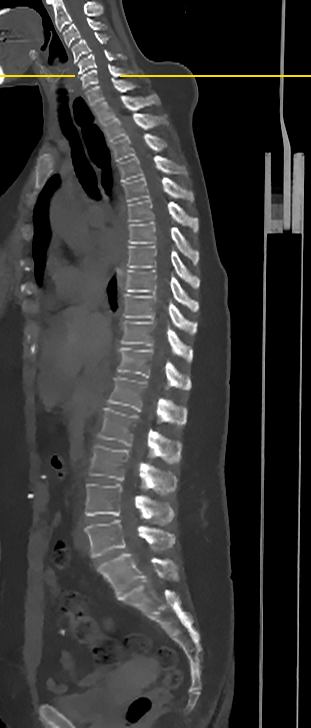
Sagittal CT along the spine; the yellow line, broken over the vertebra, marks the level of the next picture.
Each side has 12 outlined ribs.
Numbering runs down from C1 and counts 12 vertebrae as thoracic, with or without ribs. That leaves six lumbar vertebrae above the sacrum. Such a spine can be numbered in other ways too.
The line crosses the C6 vertebral body.
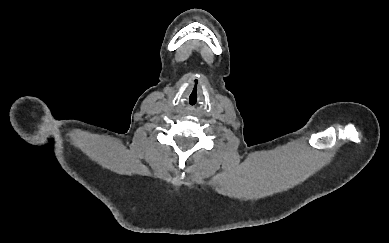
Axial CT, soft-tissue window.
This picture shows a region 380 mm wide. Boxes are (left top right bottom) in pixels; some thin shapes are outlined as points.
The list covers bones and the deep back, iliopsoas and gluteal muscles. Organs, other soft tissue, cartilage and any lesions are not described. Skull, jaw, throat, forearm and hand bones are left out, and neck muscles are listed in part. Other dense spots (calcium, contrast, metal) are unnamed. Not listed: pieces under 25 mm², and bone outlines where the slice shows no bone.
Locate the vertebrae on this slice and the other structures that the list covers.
[{"structure": "C6 vertebra", "location": "outline 165,117 174,124 196,118 200,127 210,124 209,128 203,129 207,137 218,137 210,140 213,141 212,148 200,148 185,157 185,152 199,143 200,138 171,134 169,125 164,129 157,128 164,125 and (157 137 179 154)"}, {"structure": "part of C7", "location": "(157 132 166 137)"}, {"structure": "left clavicle", "location": "(305 127 335 148)"}, {"structure": "left scapula", "location": "(336 123 362 146)"}, {"structure": "left deep back muscles (part)", "location": "(189 155 214 180)"}, {"structure": "right deep back muscles (part)", "location": "(146 148 171 174)"}]